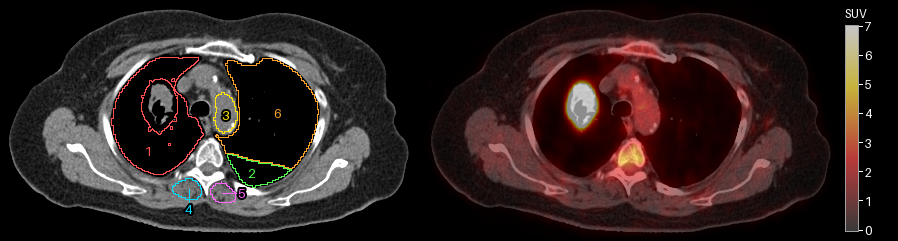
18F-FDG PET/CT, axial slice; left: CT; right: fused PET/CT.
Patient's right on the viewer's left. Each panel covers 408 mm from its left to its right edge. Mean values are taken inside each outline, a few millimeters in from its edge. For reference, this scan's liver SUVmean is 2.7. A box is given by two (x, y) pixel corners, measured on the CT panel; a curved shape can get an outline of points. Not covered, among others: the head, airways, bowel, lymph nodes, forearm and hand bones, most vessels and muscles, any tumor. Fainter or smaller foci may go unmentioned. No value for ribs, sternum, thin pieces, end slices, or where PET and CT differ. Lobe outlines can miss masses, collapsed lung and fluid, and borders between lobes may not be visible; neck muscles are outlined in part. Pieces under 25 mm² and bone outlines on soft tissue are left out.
The slice passes through the chest.
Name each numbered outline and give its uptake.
1: right upper lobe, SUVmean about 0.6, well below the liver
2: left lower lobe, SUVmean about 0.7, well below the liver
3: aorta, SUVmean about 2.2, below the liver
4: right deep back muscles, SUVmean about 0.9
5: left deep back muscles, SUVmean about 0.9
6: left upper lobe, SUVmean about 0.5, well below the liver
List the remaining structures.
Left scapula: outline (337, 159) (345, 160) (346, 164) (343, 167) (335, 167) (329, 174) (328, 178) (320, 185) (310, 190) (295, 193) (290, 197) (288, 204) (278, 204) (271, 201) (280, 197) (286, 197) (299, 190) (308, 189) (319, 183) (326, 176) (331, 165)
Right scapula: outline (76, 143) (83, 147) (91, 163) (99, 172) (126, 184) (137, 186) (143, 191) (124, 193) (123, 187) (118, 182) (94, 171) (81, 152) (74, 152) (68, 148) (69, 144)
Sternum: (194, 40)-(242, 60)
Vertebra: (196, 138)-(221, 167) and outline (195, 168) (205, 177) (209, 177) (215, 172) (220, 172) (223, 177) (213, 180) (207, 186) (205, 193) (197, 177) (191, 174) (179, 177) (179, 175); SUVmean about 3.7
Right ribs: (115, 58)-(144, 96) and (104, 115)-(115, 154)
Left ribs: (265, 51)-(295, 68) and (315, 89)-(326, 107) and (312, 120)-(323, 151) and (234, 182)-(267, 194)
Focal uptake in the right lung field, in or next to the right upper lobe, at (143, 81)-(176, 130): peak over SUV 7, where the scale ends.